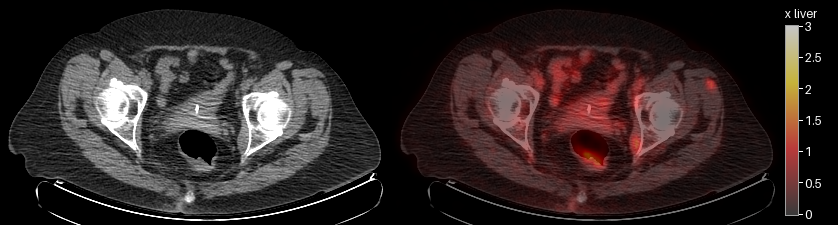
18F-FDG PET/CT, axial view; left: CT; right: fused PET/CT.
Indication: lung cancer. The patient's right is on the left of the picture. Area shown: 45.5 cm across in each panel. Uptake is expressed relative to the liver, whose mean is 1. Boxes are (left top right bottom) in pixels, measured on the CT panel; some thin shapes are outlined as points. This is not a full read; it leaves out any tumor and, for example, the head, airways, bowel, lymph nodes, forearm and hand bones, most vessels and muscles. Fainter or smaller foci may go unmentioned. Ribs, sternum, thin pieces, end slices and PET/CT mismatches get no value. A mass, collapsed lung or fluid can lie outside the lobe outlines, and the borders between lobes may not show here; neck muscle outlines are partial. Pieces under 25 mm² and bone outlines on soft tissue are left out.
Pelvic level.
Left external iliac or femoral artery: (246 79 253 85). The right external iliac or femoral artery is at (139 70 145 77). Left external iliac or femoral vein: (240 81 248 91). Right external iliac or femoral vein at (142 77 151 87). Left gluteus maximus outline 318,138 325,139 323,151 286,177 241,193 211,196 206,192 210,185 232,180 276,160 298,145: mean uptake 0.2 times the liver's. Right gluteus maximus, outline 67,125 92,133 134,165 168,184 171,191 160,193 145,189 99,167 70,138 66,131, mean uptake 0.2 times the liver's. The left gluteus medius is at (302 82 326 140), mean uptake 0.2 times the liver's. Right gluteus medius (60 66 82 123): mean uptake 0.3 times the liver's. Left gluteus minimus (289 83 305 134): mean uptake 0.2 times the liver's. Right gluteus minimus at (81 83 98 123). Left iliopsoas (253 68 283 91): mean uptake 0.3 times the liver's. Right iliopsoas, (109 59 139 84), mean uptake 0.3 times the liver's. The left hip bone around the acetabulum is at (243 92 282 158), mean uptake 0.4 times the liver's. The right hip bone around the acetabulum is at (103 79 146 149), mean uptake 0.4 times the liver's. Coccyx or lowest sacrum at (185 193 193 201). Left femur, (258 98 289 130), mean uptake 0.1 times the liver's. The right femur is at (97 88 128 121), mean uptake 0.2 times the liver's.